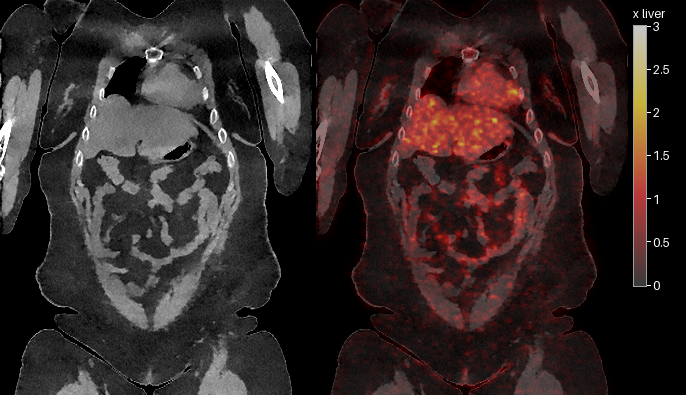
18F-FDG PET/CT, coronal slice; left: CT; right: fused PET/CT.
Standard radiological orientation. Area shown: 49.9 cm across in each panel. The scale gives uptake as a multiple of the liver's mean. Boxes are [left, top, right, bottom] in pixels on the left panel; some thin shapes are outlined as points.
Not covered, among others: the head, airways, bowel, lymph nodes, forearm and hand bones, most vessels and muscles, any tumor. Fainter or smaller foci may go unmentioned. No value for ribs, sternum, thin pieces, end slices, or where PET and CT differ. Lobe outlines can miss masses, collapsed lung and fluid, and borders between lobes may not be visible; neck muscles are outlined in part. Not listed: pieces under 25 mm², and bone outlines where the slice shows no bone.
The plane lies in the front part of the trunk.
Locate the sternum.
At [146, 47, 161, 63].
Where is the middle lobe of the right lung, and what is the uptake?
At [104, 66, 140, 94]; about 0.2 x liver.
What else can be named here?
Stomach with its contents: [149, 139, 193, 160]; about 0.4 x liver
Left humerus: [264, 59, 282, 101]; about 0.3 x liver
Upper lobe of the right lung: [119, 56, 145, 65]
Right ribs: [108, 67, 114, 78] and [100, 87, 104, 99] and [90, 106, 95, 116] and [82, 127, 88, 139] and [76, 151, 81, 165]
Right ventricle: [143, 64, 194, 105]; about 0.8 x liver
Liver: [84, 94, 196, 158]; here 1.1 times the whole liver's mean
Left ribs: [193, 66, 199, 76] and [202, 87, 206, 99] and [210, 110, 215, 123] and [218, 129, 225, 143] and [227, 154, 232, 165]
Right humerus: [0, 117, 11, 174]; about 0.3 x liver